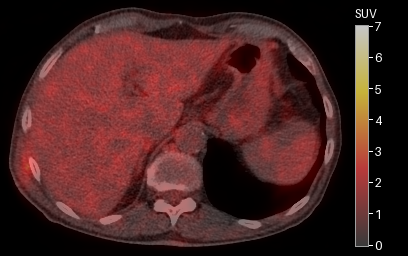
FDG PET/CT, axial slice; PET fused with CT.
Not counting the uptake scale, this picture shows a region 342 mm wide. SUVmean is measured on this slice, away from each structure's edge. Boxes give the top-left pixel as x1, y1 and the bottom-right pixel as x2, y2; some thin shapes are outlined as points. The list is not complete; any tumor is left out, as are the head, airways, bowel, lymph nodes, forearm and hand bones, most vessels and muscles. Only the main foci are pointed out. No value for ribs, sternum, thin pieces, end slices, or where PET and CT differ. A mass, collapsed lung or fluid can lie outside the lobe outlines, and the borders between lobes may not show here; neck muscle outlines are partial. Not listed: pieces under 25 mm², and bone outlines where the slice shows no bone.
Level of the lung bases and upper abdomen.
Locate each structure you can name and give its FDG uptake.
| Structure | Location | Uptake |
|---|---|---|
| right adrenal | x1=137 y1=141 x2=153 y2=172 | - |
| liver | x1=32 y1=32 x2=229 y2=215 | mean SUV 1.6 |
| lower lobe of the left lung | outline 309,78 313,78 316,84 325,112 325,149 305,194 293,205 259,218 240,217 218,208 210,200 204,183 204,158 209,139 225,144 237,174 255,183 294,187 312,171 323,145 323,132 321,109 307,81 | mean SUV 0.1 |
| upper lobe of the left lung | x1=289 y1=56 x2=311 y2=80 | - |
| spleen | x1=243 y1=121 x2=317 y2=185 | mean SUV 1.3 |
| stomach with its contents | x1=209 y1=41 x2=270 y2=138 | mean SUV 1.3 |
| aorta | x1=175 y1=124 x2=206 y2=151 | mean SUV 1.1 |
| IVC | x1=143 y1=119 x2=168 y2=140 | mean SUV 1.2 |
| portal or splenic vein | x1=124 y1=81 x2=133 y2=94 | - |
| left paraspinal muscles | x1=180 y1=212 x2=236 y2=235 | mean SUV 0.5 |
| right paraspinal muscles | x1=118 y1=209 x2=166 y2=231 | mean SUV 0.6 |
| vertebrae (parts of two levels) | x1=160 y1=184 x2=180 y2=189 and x1=183 y1=198 x2=194 y2=206 and x1=155 y1=199 x2=162 y2=205 and x1=155 y1=203 x2=194 y2=225 | - |
| right ribs | x1=40 y1=49 x2=62 y2=75 and x1=23 y1=107 x2=29 y2=129 and x1=29 y1=156 x2=39 y2=180 and x1=57 y1=201 x2=77 y2=217 and x1=100 y1=215 x2=119 y2=223 | - |
| left ribs | x1=303 y1=59 x2=311 y2=71 and x1=323 y1=96 x2=331 y2=115 and x1=324 y1=138 x2=333 y2=161 and x1=287 y1=196 x2=308 y2=214 and x1=240 y1=219 x2=260 y2=228 | - |